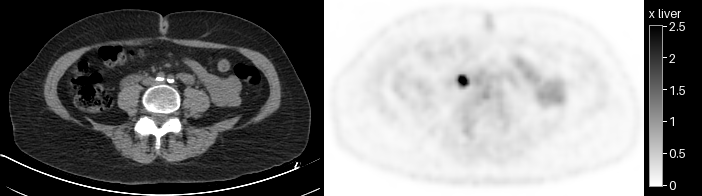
FDG PET/CT, transverse slice; CT on the left, PET in inverted gray scale on the right.
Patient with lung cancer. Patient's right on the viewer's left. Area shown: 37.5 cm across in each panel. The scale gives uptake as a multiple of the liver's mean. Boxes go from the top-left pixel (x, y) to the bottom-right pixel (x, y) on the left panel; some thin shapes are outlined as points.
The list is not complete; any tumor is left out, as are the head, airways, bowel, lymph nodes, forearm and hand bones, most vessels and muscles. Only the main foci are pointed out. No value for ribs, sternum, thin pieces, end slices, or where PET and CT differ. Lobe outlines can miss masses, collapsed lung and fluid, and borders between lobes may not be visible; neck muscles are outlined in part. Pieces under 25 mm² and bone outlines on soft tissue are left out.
The slice passes through the abdomen.
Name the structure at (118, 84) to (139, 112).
Right psoas, mean uptake 0.3 times the liver's.
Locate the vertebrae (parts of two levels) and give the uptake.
At (142, 85) to (179, 112) and (136, 118) to (145, 129) and (171, 119) to (180, 130) and outline (147, 121) (151, 121) (158, 130) (166, 123) (171, 122) (177, 131) (170, 130) (162, 134) (159, 137) (159, 146) (156, 147) (157, 137) (153, 133) (142, 134) (140, 132) (141, 128) (143, 131) (143, 124); mean uptake 0.6 times the liver's.
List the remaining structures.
Left psoas: (185, 88) to (207, 114); mean uptake 0.2 times the liver's
Left deep back muscles: (164, 130) to (212, 160); mean uptake 0.3 times the liver's
Right common iliac artery: (157, 72) to (164, 80)
Left common iliac artery: (167, 75) to (173, 82)
Right deep back muscles: (111, 129) to (153, 161); mean uptake 0.3 times the liver's
Further areas of uptake in the abdomen or pelvis: (134, 76) to (142, 85); peak over 2.5 x liver, where the scale ends.